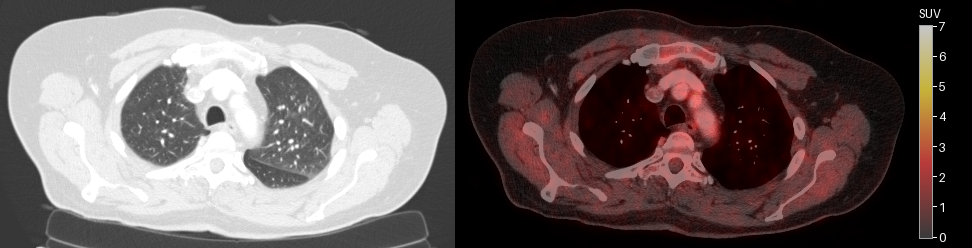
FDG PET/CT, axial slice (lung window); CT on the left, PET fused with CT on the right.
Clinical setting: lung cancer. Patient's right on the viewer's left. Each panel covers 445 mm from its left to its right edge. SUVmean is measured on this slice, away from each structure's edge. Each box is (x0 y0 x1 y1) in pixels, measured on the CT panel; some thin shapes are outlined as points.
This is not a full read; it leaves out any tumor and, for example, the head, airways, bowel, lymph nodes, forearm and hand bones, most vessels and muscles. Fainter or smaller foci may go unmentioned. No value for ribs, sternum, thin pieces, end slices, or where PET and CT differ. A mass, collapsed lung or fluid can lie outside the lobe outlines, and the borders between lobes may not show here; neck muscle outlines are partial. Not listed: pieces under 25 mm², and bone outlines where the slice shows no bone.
Chest.
The left lower lobe is at (243 156 313 189), SUVmean about 0.4. Left upper lobe, (245 67 333 176), SUVmean about 0.5. The right upper lobe is at (120 65 208 166), SUVmean about 0.5. Aorta: (237 108 255 133). The left deep back muscles are at (216 182 252 209), SUVmean about 0.7. Right deep back muscles (174 176 207 203): SUVmean about 0.7. Left scapula at outline 369,150 375,152 375,157 359,165 354,183 324,207 321,218 307,220 353,180 359,155. The right scapula is at outline 68,122 75,122 83,129 85,157 102,179 111,184 128,183 143,192 146,198 140,198 127,188 105,185 99,187 92,200 85,198 82,191 90,181 90,174 81,158 78,142 64,131, SUVmean about 0.9. Sternum: (200 42 259 68). Vertebrae (parts of two levels), (205 133 233 147) and (180 153 247 187), SUVmean about 1.4. Right ribs: (173 47 185 64) and (116 76 136 101) and (111 133 125 155) and outline 199,148 202,149 200,158 182,168 177,175 159,178 146,175 189,159. The left ribs are at (291 62 316 86) and (334 117 345 138) and (326 151 344 178) and (234 153 246 171) and (248 176 253 182).